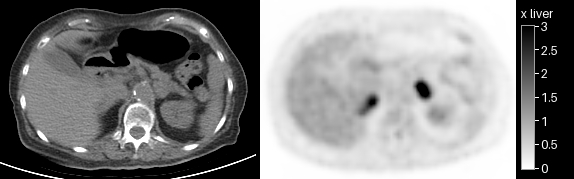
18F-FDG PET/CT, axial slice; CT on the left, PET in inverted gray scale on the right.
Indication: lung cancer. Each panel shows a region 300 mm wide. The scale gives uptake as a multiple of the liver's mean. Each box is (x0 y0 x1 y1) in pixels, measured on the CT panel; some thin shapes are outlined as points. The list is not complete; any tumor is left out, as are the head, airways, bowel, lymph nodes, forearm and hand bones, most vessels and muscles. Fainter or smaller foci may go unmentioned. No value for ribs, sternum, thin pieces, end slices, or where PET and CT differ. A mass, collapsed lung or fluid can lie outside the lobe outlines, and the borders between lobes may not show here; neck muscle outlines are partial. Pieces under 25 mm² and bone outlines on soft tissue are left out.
The slice passes through the abdomen.
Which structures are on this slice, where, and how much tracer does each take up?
| Structure | Location | Uptake |
|---|---|---|
| right adrenal | (99 103 110 115) | - |
| gallbladder | (42 48 84 78) | about 0.8 x liver |
| left kidney | (160 100 194 128) | about 1.0 x liver |
| liver | (26 52 116 146) and (45 30 96 49) | here 1.0 times the whole liver's mean |
| pancreas | outline 142,63 157,66 160,71 169,76 170,80 185,89 190,97 182,96 175,90 169,90 162,81 156,84 158,80 | - |
| spleen | (199 56 223 135) | about 0.6 x liver |
| stomach with its contents | (99 29 187 66) | about 0.3 x liver |
| aorta | (133 81 153 102) | about 0.7 x liver |
| IVC | (105 85 127 102) | - |
| portal or splenic vein | (104 77 118 84) | - |
| left paraspinal muscles | (139 144 179 160) | about 0.4 x liver |
| right paraspinal muscles | (92 142 132 158) | about 0.4 x liver |
| vertebra | (119 104 155 149) | about 0.8 x liver |
| right ribs | (39 39 47 47) and (23 65 27 74) and (21 96 25 107) and (113 130 120 138) and (37 131 46 140) and (74 148 85 152) | - |
| left ribs | (217 51 223 60) and (228 79 232 91) and (216 116 225 130) and (155 136 167 143) and (184 144 197 149) | - |
Further areas of uptake in the abdomen or pelvis: (155 81 170 98) and (103 96 116 110); brightest of these: peak above the display maximum of 3 x liver.